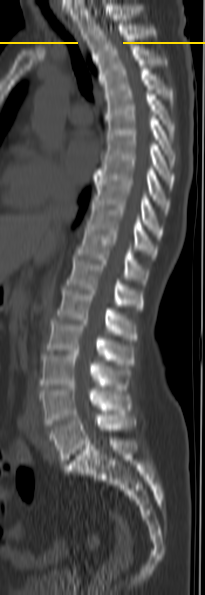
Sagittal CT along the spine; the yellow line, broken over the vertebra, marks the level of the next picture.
The slice is at T2.
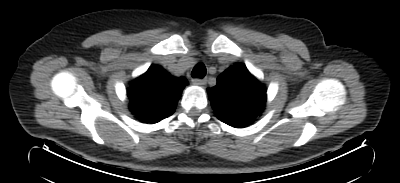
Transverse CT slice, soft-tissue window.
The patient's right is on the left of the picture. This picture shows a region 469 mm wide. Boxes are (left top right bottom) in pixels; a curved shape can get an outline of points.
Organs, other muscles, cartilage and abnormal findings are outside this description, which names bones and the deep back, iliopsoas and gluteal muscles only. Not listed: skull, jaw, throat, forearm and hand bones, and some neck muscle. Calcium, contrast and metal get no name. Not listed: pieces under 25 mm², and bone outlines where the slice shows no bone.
Structures:
T2 vertebra: (181 86 206 109)
Part of T3: (165 114 191 132) and (209 124 219 133) and (199 114 208 121)
Left 1st rib: (246 63 262 78)
Left 2nd rib: (267 84 277 101)
Left 3rd rib: outline 269,113 271,115 268,120 258,130 249,134 238,135 229,132 221,125 222,123 235,129 244,129 256,124
Right 1st rib: (133 63 148 76)
Right 2nd rib: (116 83 125 100)
Right 3rd rib: (123 116 170 132)
Left clavicle: (211 35 243 55)
Right clavicle: (150 35 187 54)
Left humerus: (311 78 345 113)
Right humerus: (51 71 80 99)
Left scapula: (289 96 324 144)
Right scapula: outline 80,87 97,99 101,103 100,109 111,114 137,140 116,121 99,116 94,122 94,128 102,142 97,142 81,121 81,109 78,106 68,106 63,101
Left deep back muscles: (197 126 220 146)
Right deep back muscles: (165 125 189 145)